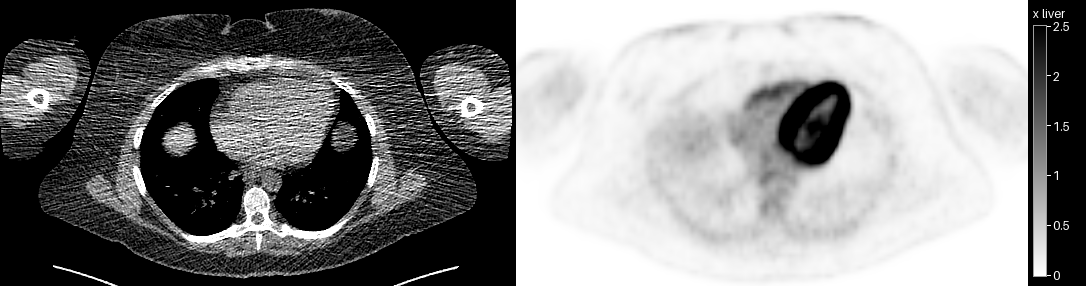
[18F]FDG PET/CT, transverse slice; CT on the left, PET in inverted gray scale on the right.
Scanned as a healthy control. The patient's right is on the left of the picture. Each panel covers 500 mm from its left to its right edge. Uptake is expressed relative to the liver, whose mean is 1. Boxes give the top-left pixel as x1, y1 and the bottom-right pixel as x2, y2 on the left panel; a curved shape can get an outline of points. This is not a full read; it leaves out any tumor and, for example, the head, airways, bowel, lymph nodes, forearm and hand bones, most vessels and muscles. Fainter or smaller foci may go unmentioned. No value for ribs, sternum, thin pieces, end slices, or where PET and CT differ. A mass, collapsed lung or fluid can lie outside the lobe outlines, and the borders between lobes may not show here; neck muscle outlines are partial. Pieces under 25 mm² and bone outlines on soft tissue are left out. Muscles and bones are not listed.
The slice passes through the chest.
[{"structure": "left lower lobe", "location": "x1=275 y1=134 x2=370 y2=230", "uptake": "mean uptake 0.3 times the liver's"}, {"structure": "right lower lobe", "location": "x1=141 y1=145 x2=243 y2=235", "uptake": "mean uptake 0.4 times the liver's"}, {"structure": "right middle lobe", "location": "x1=141 y1=79 x2=218 y2=152", "uptake": "mean uptake 0.4 times the liver's"}, {"structure": "left upper lobe", "location": "outline 342,90 352,97 369,133 355,135 349,130 339,130 335,133 338,135 334,144 322,149 341,110"}, {"structure": "myocardium", "location": "outline 308,82 328,86 333,95 333,111 313,156 299,164 289,164 284,158 300,154 314,136 326,107 323,89 311,87 298,94 270,129 267,139 261,134 261,128 289,92", "uptake": "over 2.5 x liver, where the scale ends"}, {"structure": "left atrium", "location": "x1=254 y1=143 x2=282 y2=164"}, {"structure": "right atrium", "location": "x1=211 y1=112 x2=259 y2=157", "uptake": "mean uptake 0.9 times the liver's"}, {"structure": "left ventricle", "location": "x1=266 y1=88 x2=325 y2=157", "uptake": "mean uptake 2.3 times the liver's"}, {"structure": "right ventricle", "location": "x1=229 y1=77 x2=302 y2=131", "uptake": "mean uptake 1.3 times the liver's"}, {"structure": "aorta", "location": "x1=262 y1=172 x2=281 y2=190", "uptake": "mean uptake 0.9 times the liver's"}]